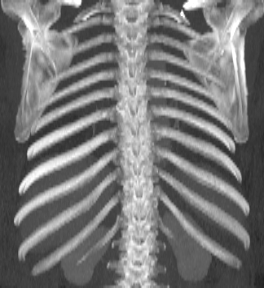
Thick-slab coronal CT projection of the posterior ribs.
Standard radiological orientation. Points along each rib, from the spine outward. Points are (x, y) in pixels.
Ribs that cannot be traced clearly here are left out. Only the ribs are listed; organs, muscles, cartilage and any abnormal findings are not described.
Right 1st rib: (102, 8) (81, 16)
Left 1st rib: (161, 10) (181, 18)
Right 2nd rib: (102, 20) (81, 25) (61, 34)
Left 2nd rib: (160, 21) (181, 28)
Right 3rd rib: (102, 38) (81, 48)
Left 3rd rib: (160, 38) (181, 46)
Right 4th rib: (102, 57) (81, 67)
Left 4th rib: (160, 54) (181, 63)
Right 5th rib: (102, 74) (81, 84) (60, 94)
Left 5th rib: (160, 74) (181, 82) (202, 90)
Right 6th rib: (102, 93) (82, 102) (61, 111)
Left 6th rib: (160, 91) (182, 98) (203, 106)
Right 7th rib: (103, 113) (83, 123) (63, 133)
Left 7th rib: (161, 111) (182, 116) (204, 126)
Right 8th rib: (105, 136) (85, 150) (65, 159)
Left 8th rib: (163, 131) (185, 139) (206, 149)
Right 9th rib: (106, 158) (87, 175) (67, 186)
Left 9th rib: (164, 153) (186, 167) (208, 178)
Right 10th rib: (108, 180) (88, 200) (68, 213)
Left 10th rib: (166, 176) (188, 195) (210, 209)
Right 11th rib: (110, 204) (89, 228) (67, 246)
Left 11th rib: (168, 202) (189, 227) (209, 244)
Right 12th rib: (110, 233) (88, 253)
Left 12th rib: (168, 231)